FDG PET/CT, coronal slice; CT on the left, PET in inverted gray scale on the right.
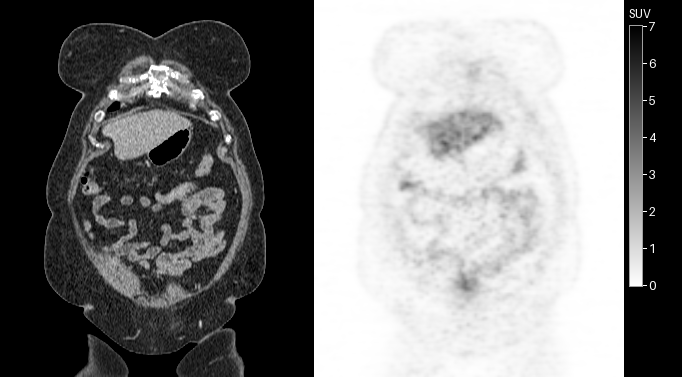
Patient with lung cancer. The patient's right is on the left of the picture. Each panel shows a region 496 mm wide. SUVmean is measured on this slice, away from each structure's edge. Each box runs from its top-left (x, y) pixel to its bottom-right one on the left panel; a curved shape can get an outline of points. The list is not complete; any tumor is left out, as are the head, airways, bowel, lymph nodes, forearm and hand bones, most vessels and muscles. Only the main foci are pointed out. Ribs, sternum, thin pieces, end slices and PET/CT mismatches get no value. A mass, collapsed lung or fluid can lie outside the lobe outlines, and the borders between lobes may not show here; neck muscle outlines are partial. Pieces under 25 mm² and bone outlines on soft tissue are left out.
The plane lies in the front part of the trunk.
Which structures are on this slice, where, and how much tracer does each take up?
Liver (102, 111) to (190, 158): mean SUV 2.6. Middle lobe of the right lung at (109, 105) to (117, 110). Stomach with its contents, (146, 128) to (191, 166), mean SUV 0.6; in or next to it: SUV up to 4.3 here. Sternum: (149, 64) to (166, 97). Right ribs: (109, 92) to (116, 98) and (95, 113) to (103, 121). The left ribs are at (195, 90) to (202, 98) and (210, 111) to (219, 119).